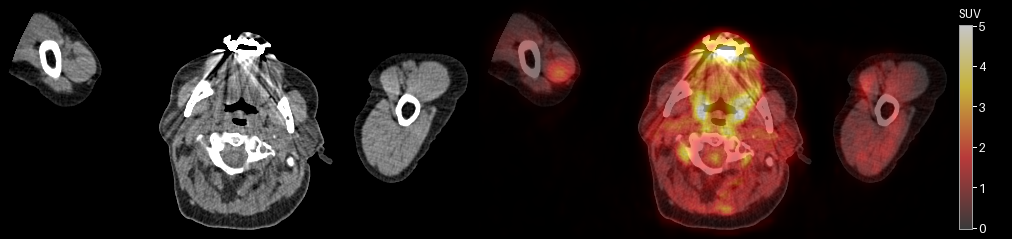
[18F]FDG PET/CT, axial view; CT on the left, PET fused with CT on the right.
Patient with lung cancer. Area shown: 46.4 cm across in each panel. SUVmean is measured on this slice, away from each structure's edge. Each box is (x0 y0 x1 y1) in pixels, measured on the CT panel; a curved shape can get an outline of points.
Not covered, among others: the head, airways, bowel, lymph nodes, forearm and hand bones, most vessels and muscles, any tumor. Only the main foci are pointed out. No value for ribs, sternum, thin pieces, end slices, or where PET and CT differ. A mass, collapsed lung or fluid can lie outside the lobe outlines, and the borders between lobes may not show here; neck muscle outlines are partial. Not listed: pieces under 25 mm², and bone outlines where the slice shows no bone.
Level of the upper cervical spine.
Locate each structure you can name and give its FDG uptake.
Left humerus, (396 93 419 126), SUVmean 0.7. The right humerus is at (40 39 60 78), SUVmean 0.5. Cervical vertebrae (parts of two levels) outline 213,133 217,133 223,141 223,146 218,151 220,160 227,167 241,168 240,172 229,174 212,160 207,148 212,147 210,136 and (222 133 245 146) and (196 135 201 141) and (246 136 274 160): SUVmean 1.9.
There is a focus of increased uptake at the level of the upper neck, over 4 cm in front of the spine, near the midline (peak above SUV 5, the top of the scale), at (218 39 272 67). A focus of increased uptake lies at the level of the upper neck, left of the midline, in front of the spine, at (241 86 278 136); peak above SUV 5, the top of the scale. Focal uptake at the level of the upper neck, right of the midline, next to the spine, at (214 91 233 131): peak above SUV 5, the top of the scale. There is a focus of increased uptake at the level of the upper neck, right of the midline, next to the spine (peak SUV 3.9 in this picture), at (201 147 209 159). At the edge of a vertebra, degenerative change or muscle can take up FDG; infection, inflammation or a tumor can look the same.